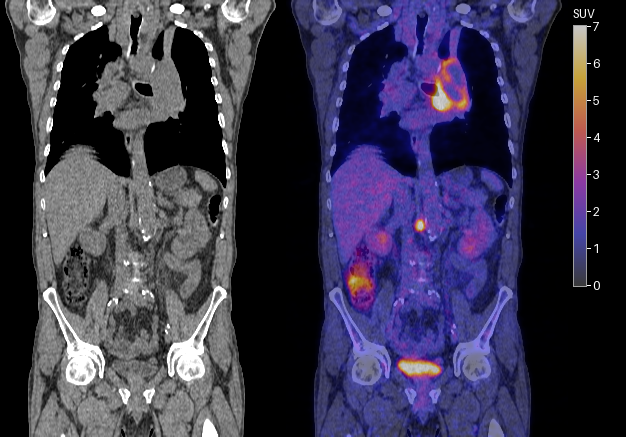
FDG PET/CT, coronal slice; left: CT; right: fused PET/CT.
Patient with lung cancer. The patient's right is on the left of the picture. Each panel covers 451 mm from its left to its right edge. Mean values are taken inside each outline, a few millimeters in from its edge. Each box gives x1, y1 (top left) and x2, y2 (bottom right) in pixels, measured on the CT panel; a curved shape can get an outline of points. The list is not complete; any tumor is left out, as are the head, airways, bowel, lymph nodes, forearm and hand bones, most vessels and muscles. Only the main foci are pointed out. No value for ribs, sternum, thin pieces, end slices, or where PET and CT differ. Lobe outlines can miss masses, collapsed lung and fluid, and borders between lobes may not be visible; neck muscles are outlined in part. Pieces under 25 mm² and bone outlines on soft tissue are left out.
The plane lies in the middle of the trunk.
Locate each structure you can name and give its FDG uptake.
| Structure | Location | Uptake |
|---|---|---|
| left adrenal gland | x1=156 y1=191 x2=171 y2=207 | - |
| urinary bladder | x1=112 y1=360 x2=156 y2=376 | peak over SUV 7, where the scale ends |
| left kidney | x1=172 y1=210 x2=210 y2=258 | SUVmean about 2.2 |
| right kidney | x1=79 y1=227 x2=105 y2=254 | SUVmean about 2.8 |
| liver | x1=45 y1=146 x2=116 y2=263 and x1=121 y1=178 x2=125 y2=183 | SUVmean about 2.0 |
| left lower lobe | x1=144 y1=101 x2=225 y2=185 | SUVmean about 0.3 |
| right lower lobe | x1=45 y1=116 x2=128 y2=173 | SUVmean about 0.7 |
| right middle lobe | x1=52 y1=105 x2=99 y2=127 | SUVmean about 0.5 |
| left upper lobe | x1=172 y1=28 x2=216 y2=108 and x1=153 y1=34 x2=162 y2=57 | SUVmean about 0.4 |
| right upper lobe | x1=55 y1=26 x2=120 y2=110 | SUVmean about 0.5 |
| pancreas | x1=175 y1=189 x2=200 y2=207 | SUVmean about 1.6 |
| spleen | x1=194 y1=169 x2=216 y2=190 | SUVmean about 1.5 |
| stomach | x1=156 y1=165 x2=186 y2=190 | SUVmean about 1.3 |
| left thyroid lobe | x1=140 y1=11 x2=151 y2=33 | SUVmean about 1.7 |
| right thyroid lobe | x1=122 y1=6 x2=130 y2=35 | SUVmean about 1.6 |
| left atrium | x1=117 y1=109 x2=143 y2=127 | SUVmean about 1.8 |
| aorta | x1=131 y1=133 x2=156 y2=235 and x1=130 y1=56 x2=152 y2=70 | SUVmean about 1.6 |
| left iliac artery | x1=142 y1=287 x2=153 y2=301 and x1=165 y1=324 x2=169 y2=333 | - |
| right iliac artery | outline 111,298 117,298 117,303 108,311 108,314 106,315 105,327 101,327 101,323 107,312 107,304 109,303 109,300 | - |
| left iliac vein | x1=126 y1=289 x2=145 y2=305 and x1=164 y1=332 x2=171 y2=342 | SUVmean about 1.8 |
| right common iliac vein | x1=113 y1=281 x2=124 y2=295 | SUVmean about 1.9 |
| right iliac vein | x1=100 y1=328 x2=106 y2=340 | - |
| inferior vena cava | x1=107 y1=178 x2=127 y2=275 | SUVmean about 1.7 |
| pulmonary artery | x1=100 y1=81 x2=127 y2=110 | SUVmean about 1.7 |
| left gluteus medius | x1=217 y1=308 x2=229 y2=352 | SUVmean about 0.9 |
| right gluteus medius | x1=37 y1=319 x2=48 y2=359 | SUVmean about 0.9 |
| left gluteus minimus | x1=207 y1=311 x2=222 y2=359 | SUVmean about 0.9 |
| right gluteus minimus | x1=48 y1=308 x2=61 y2=355 | SUVmean about 0.9 |
| left iliopsoas | x1=166 y1=293 x2=211 y2=340 and x1=193 y1=369 x2=212 y2=404 | SUVmean about 1.0 |
| right iliopsoas | x1=60 y1=283 x2=106 y2=344 and x1=64 y1=390 x2=78 y2=406 | SUVmean about 1.0 |
| left ilium and acetabulum | outline 217,285 225,291 225,297 214,308 205,335 202,338 202,352 186,353 179,361 175,361 172,366 173,372 170,376 168,374 167,356 172,343 179,343 180,341 181,343 193,335 201,319 209,310 213,291 | SUVmean about 1.3 |
| left pubic bone | x1=143 y1=386 x2=153 y2=402 | SUVmean about 1.5 |
| right ilium and acetabulum | outline 48,287 54,289 59,308 66,322 72,328 73,333 84,343 98,347 104,360 104,370 101,378 94,363 92,365 86,359 72,359 69,357 67,341 62,333 59,321 53,309 44,299 43,293 | SUVmean about 1.3 |
| right pubic bone | x1=119 y1=388 x2=129 y2=402 | SUVmean about 1.4 |
| left clavicle | x1=170 y1=4 x2=183 y2=14 | - |
| right clavicle | x1=92 y1=6 x2=104 y2=16 | SUVmean about 0.9 |
| left femur | x1=176 y1=353 x2=203 y2=380 and x1=202 y1=418 x2=217 y2=436 | SUVmean about 0.6 |
| right femur | x1=65 y1=356 x2=94 y2=385 and x1=60 y1=433 x2=64 y2=436 | SUVmean about 0.6 |
| left humerus | x1=222 y1=0 x2=249 y2=22 | SUVmean about 0.7 |
| right humerus | x1=27 y1=0 x2=55 y2=23 | SUVmean about 0.8 |
| right ribs | x1=92 y1=23 x2=101 y2=29 and x1=74 y1=34 x2=82 y2=40 and x1=62 y1=45 x2=68 y2=53 and x1=57 y1=62 x2=61 y2=70 and x1=54 y1=81 x2=59 y2=89 and x1=50 y1=98 x2=55 y2=106 and x1=46 y1=118 x2=52 y2=130 and x1=45 y1=144 x2=49 y2=155 and x1=40 y1=171 x2=44 y2=181 and x1=41 y1=199 x2=44 y2=209 | - |
| left ribs | x1=175 y1=21 x2=186 y2=27 and x1=194 y1=32 x2=202 y2=37 and x1=204 y1=43 x2=211 y2=50 and x1=209 y1=58 x2=214 y2=67 and x1=211 y1=77 x2=216 y2=85 and x1=215 y1=96 x2=220 y2=102 and x1=217 y1=114 x2=223 y2=127 and x1=222 y1=141 x2=227 y2=153 and x1=226 y1=167 x2=229 y2=177 and x1=223 y1=197 x2=227 y2=207 | - |
Increased uptake in the chest, left of the midline, next to the left upper lobe covers x1=139 y1=56 x2=182 y2=112 (peak over SUV 7, where the scale ends). A focus of increased uptake lies in the chest, near the midline, at x1=139 y1=79 x2=142 y2=82; peak SUV 3.0 in this picture.
Further areas of uptake in the abdomen or pelvis: x1=62 y1=274 x2=84 y2=293 and x1=129 y1=219 x2=138 y2=230; highest among them: peak over SUV 7, where the scale ends.